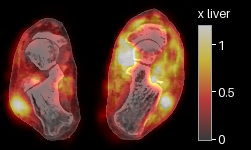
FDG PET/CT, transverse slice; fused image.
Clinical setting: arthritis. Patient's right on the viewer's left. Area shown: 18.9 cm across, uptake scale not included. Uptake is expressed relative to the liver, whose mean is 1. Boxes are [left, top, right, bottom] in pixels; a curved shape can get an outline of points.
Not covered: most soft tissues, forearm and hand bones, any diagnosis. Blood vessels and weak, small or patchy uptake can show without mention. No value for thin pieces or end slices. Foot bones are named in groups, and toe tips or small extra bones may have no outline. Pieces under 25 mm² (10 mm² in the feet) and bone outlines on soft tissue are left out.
Ankle or foot level.
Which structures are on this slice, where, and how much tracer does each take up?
Anatomy and uptake:
- Left tarsal bones: [113, 24, 166, 135]; mean uptake 0.1 times the liver's outside the focus
- Right tarsal bones: [23, 31, 71, 135]; mean uptake 0.1 times the liver's
Focal uptake in the left ankle or foot, next to the left tarsal bones, at [115, 34, 137, 77]: peak above 1.2 times the liver's mean, the top of the scale. There is a focus of increased uptake in the left ankle or foot, next to the left tarsal bones (peak above 1.2 times the liver's mean, the top of the scale), at [159, 92, 172, 111]. There is a focus of increased uptake in the left tarsal bones (peak above 1.2 times the liver's mean, the top of the scale), at [149, 55, 167, 88]. Focal uptake in the left ankle or foot, next to the left tarsal bones, at [133, 20, 143, 28]: peak uptake 1.0 times the liver's mean. Focal uptake in the left ankle or foot, next to the left tarsal bones, at [169, 63, 177, 71]: peak uptake 0.9 times the liver's mean. Blood vessels and other physiologic uptake can look like this, as can disease.